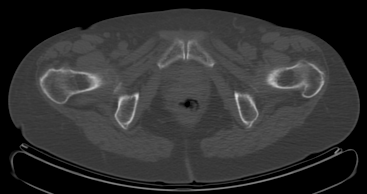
Transverse CT slice, bone window.
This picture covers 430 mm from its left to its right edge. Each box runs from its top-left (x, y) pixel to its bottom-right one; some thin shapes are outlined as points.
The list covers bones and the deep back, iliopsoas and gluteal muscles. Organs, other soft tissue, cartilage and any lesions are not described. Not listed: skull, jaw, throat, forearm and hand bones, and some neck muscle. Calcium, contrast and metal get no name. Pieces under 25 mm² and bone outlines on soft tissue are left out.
Pelvic level.
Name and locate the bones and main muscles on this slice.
Labeled structures:
- Left ischium: (234, 92) to (258, 128)
- Left pubic bone: (187, 38) to (213, 67)
- Right ischium: (114, 93) to (138, 129)
- Right pubic bone: (157, 38) to (184, 68)
- Left femur: (265, 61) to (324, 97)
- Right femur: (40, 67) to (105, 103)
- Left gluteus maximus: (203, 104) to (311, 157)
- Right gluteus maximus: (63, 108) to (171, 160)
- Left iliopsoas: (265, 49) to (287, 63)
- Right iliopsoas: (79, 50) to (104, 66)